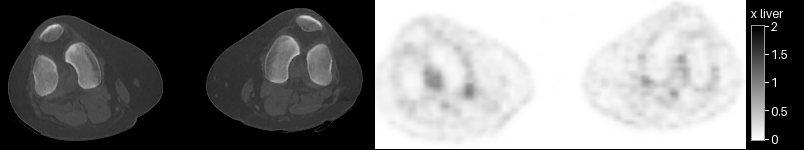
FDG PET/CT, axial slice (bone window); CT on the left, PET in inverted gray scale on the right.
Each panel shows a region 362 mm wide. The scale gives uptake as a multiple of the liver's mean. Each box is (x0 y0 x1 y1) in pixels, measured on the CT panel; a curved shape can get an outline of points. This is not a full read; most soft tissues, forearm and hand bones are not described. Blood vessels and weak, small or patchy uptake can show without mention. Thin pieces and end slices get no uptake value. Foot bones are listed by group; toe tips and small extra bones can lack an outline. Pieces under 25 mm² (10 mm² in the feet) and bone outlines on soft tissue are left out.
Knee region.
On this slice:
- Left femur: (265 34 333 85); mean uptake 0.1 times the liver's
- Right femur: (62 40 101 88) and (33 54 58 96); mean uptake 0.2 times the liver's outside the focus
- Left patella: (297 14 322 30); mean uptake 0.1 times the liver's
- Right patella: (39 22 63 41); mean uptake 0.2 times the liver's
Focal uptake in the right knee region, next to the right femur, at (90 85 97 95): peak uptake 1.0 times the liver's mean. A focus of increased uptake lies at the edge of the right femur, at (53 76 64 86); peak uptake 0.9 times the liver's mean. Blood vessels and other physiologic uptake can look like this, as can disease.